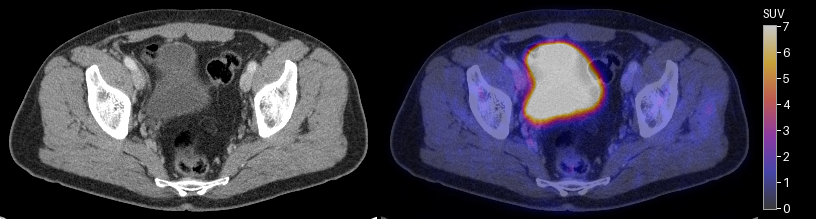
[18F]FDG PET/CT, axial view; left: CT; right: fused PET/CT.
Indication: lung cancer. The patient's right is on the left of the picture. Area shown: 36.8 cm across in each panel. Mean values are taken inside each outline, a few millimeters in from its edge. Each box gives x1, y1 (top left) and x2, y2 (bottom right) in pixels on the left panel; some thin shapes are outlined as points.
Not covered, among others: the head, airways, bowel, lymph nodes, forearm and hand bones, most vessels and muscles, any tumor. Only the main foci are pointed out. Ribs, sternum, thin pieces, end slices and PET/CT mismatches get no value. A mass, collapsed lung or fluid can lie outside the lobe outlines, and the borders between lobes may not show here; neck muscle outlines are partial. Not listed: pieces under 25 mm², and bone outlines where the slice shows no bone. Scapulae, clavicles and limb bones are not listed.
The slice passes through the pelvis.
Left iliac artery: x1=247 y1=60 x2=257 y2=71. Right iliac artery: x1=124 y1=57 x2=135 y2=68. Left iliac vein: x1=239 y1=69 x2=252 y2=91. Right iliac vein at x1=132 y1=67 x2=145 y2=88. Left gluteus maximus, x1=230 y1=132 x2=343 y2=193, SUVmean 0.7. Right gluteus maximus x1=42 y1=133 x2=155 y2=194: SUVmean 0.7. The left gluteus medius is at x1=283 y1=63 x2=343 y2=143, SUVmean 1.1. Right gluteus medius, x1=41 y1=72 x2=85 y2=145, SUVmean 0.8. The left gluteus minimus is at x1=286 y1=63 x2=314 y2=131, SUVmean 1.0. The right gluteus minimus is at outline 69,69 77,70 80,75 81,100 100,132 87,128 67,102 64,80, SUVmean 1.0. Left iliopsoas, x1=253 y1=41 x2=300 y2=86, SUVmean 0.7. Right iliopsoas x1=78 y1=49 x2=131 y2=92: SUVmean 0.9. The left hip bone is at x1=255 y1=61 x2=295 y2=137, SUVmean 1.2. Right hip bone, x1=86 y1=66 x2=129 y2=139, SUVmean 1.2. The sacrum is at outline 226,177 228,182 223,185 218,183 209,186 200,194 197,189 186,189 183,196 174,186 159,186 155,180 158,178 170,183 208,183.
There is increased uptake at x1=143 y1=42 x2=222 y2=123 (peak above SUV 7, the top of the scale).